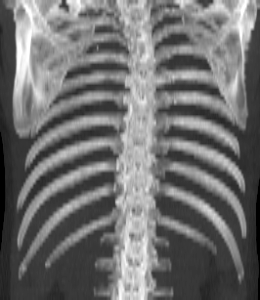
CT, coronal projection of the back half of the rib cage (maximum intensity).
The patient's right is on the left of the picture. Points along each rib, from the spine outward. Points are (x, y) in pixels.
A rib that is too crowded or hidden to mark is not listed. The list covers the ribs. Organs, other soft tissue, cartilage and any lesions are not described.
Right 1st rib: (78, 1)
Right 2nd rib: (102, 9)
Right 3rd rib: (106, 22)
Right 4th rib: (110, 37)
Right 5th rib: (112, 56) (92, 57) (71, 68)
Right 6th rib: (113, 76) (92, 77) (71, 85)
Right 7th rib: (112, 95) (91, 97) (70, 104)
Right 8th rib: (111, 118) (89, 122) (68, 128)
Right 9th rib: (109, 141) (87, 147) (66, 153)
Right 10th rib: (108, 164) (87, 172) (65, 181)
Right 11th rib: (107, 189) (86, 197) (64, 211)
Right 12th rib: (106, 221) (85, 230) (63, 246)
Left 2nd rib: (158, 3) (199, 5)
Left 3rd rib: (161, 14)
Left 4th rib: (166, 30)
Left 5th rib: (170, 51) (191, 48)
Left 6th rib: (171, 76) (192, 74) (212, 81)
Left 7th rib: (170, 97) (191, 97) (211, 103)
Left 8th rib: (169, 122) (189, 122) (210, 128)
Left 9th rib: (167, 143) (187, 147) (208, 155)
Left 10th rib: (166, 164) (187, 170) (207, 182)
Left 11th rib: (165, 189) (186, 197) (206, 210)
Left 12th rib: (164, 221) (185, 230) (205, 240)